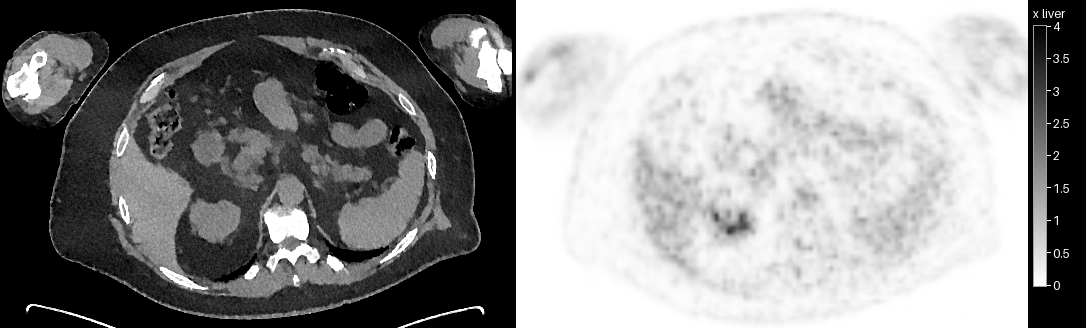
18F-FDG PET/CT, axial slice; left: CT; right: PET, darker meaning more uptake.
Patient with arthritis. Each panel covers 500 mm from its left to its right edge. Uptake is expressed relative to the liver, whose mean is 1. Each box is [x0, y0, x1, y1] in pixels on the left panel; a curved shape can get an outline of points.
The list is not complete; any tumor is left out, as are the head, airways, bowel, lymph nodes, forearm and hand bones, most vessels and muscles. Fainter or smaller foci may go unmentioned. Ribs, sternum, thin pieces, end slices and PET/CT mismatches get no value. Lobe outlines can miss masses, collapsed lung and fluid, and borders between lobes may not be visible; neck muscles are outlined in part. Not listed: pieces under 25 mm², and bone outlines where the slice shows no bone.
Level of the lung bases and upper abdomen.
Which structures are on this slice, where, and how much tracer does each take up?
The right adrenal gland is at [241, 185, 255, 188]. The right kidney is at [187, 198, 240, 242], mean uptake 1.6 times the liver's. Liver, [121, 142, 188, 267], here 1.0 times the whole liver's mean. Left lower lobe: [332, 248, 383, 260]. Right lower lobe: [226, 263, 249, 277]. Pancreas [227, 126, 272, 162] and outline 305,146 314,146 319,162 328,166 335,162 341,166 367,169 370,177 338,179 331,173 324,173 304,158: mean uptake 0.5 times the liver's. Spleen [339, 151, 424, 250]: mean uptake 0.8 times the liver's. The aorta is at [278, 175, 304, 204], mean uptake 0.9 times the liver's. Inferior vena cava: [239, 172, 261, 184]. Portal and splenic vein at [233, 152, 251, 168] and [276, 145, 286, 150] and [334, 172, 342, 175]. Left deep back muscles [298, 260, 353, 283]: mean uptake 0.4 times the liver's. The right deep back muscles are at [241, 263, 290, 294], mean uptake 0.4 times the liver's. Left humerus, [477, 45, 501, 90], mean uptake 0.2 times the liver's. Vertebrae (parts of two levels) [276, 206, 287, 210] and [269, 215, 309, 240] and outline 299,246 315,249 320,257 313,263 306,254 299,254 294,265 286,257 279,257 275,260 275,267 272,270 267,267 270,257 275,258 282,249 292,252: mean uptake 0.5 times the liver's. Right ribs at [117, 129, 128, 155] and [120, 198, 128, 223] and [244, 266, 258, 278] and [160, 267, 207, 289]. The left ribs are at [398, 95, 414, 114] and [428, 152, 434, 179] and [380, 229, 416, 262] and [327, 255, 344, 269].
Increased uptake in or close to the right kidney lies at [197, 213, 203, 221] and [209, 214, 232, 234]; highest among them: peak uptake 3.3 times the liver's mean.